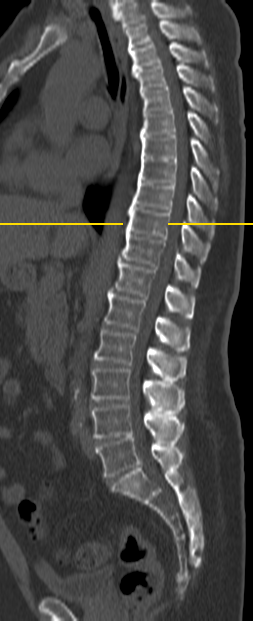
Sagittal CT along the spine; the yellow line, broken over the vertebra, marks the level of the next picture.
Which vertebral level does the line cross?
The line runs through the body of T10.
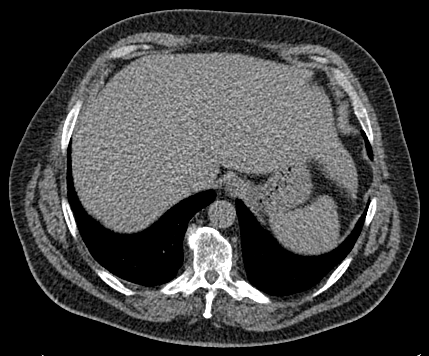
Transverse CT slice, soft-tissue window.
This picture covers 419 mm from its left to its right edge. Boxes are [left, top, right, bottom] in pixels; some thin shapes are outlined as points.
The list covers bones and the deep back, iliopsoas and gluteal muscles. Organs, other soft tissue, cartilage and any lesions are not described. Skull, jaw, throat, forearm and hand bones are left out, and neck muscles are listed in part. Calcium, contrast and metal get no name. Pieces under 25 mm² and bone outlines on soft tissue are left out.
| Structure | Location |
|---|---|
| part of T9 | [204, 291, 215, 318] |
| T10 vertebra | [184, 228, 242, 299] |
| left 7th rib | [355, 109, 372, 142] |
| left 8th rib | [366, 199, 374, 225] |
| left 9th rib | [312, 259, 349, 296] |
| left 10th rib | [236, 280, 266, 301] |
| right 7th rib | [61, 106, 78, 151] |
| right 8th rib | [62, 202, 75, 238] |
| right 9th rib | [99, 273, 134, 295] |
| right 10th rib | [161, 271, 190, 293] |
| left deep back muscles | [213, 296, 269, 324] |
| right deep back muscles | [142, 293, 202, 316] |